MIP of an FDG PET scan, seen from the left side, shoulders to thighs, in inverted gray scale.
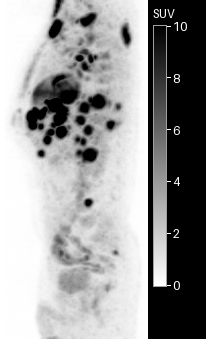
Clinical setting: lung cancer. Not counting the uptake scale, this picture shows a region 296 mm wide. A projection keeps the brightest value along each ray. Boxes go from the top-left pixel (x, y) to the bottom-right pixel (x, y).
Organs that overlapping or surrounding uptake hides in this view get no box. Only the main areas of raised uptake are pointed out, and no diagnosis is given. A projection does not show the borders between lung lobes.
Organs that stand out:
Heart: (27, 58) to (95, 114); peak above the display maximum of SUV 10
Bladder: (54, 268) to (92, 297); SUV up to 4.7 here
Kidney region: (78, 129) to (110, 186); SUV up to 4.4 here
An area of increased uptake lies at the level of the lower chest or upper abdomen, covering (35, 97) to (62, 146); peak above the display maximum of SUV 10. Focal uptake at the level of the lower chest or upper abdomen, at (24, 109) to (37, 131): peak above the display maximum of SUV 10. Increased uptake at the level of the chest covers (57, 11) to (105, 57) (peak above the display maximum of SUV 10). An area of increased uptake lies at the level of the chest, covering (70, 60) to (103, 74); peak above the display maximum of SUV 10. There is a focus of increased uptake at the level of the abdomen (peak above the display maximum of SUV 10), at (82, 197) to (94, 208). Focal uptake at the level of the chest, at (88, 77) to (90, 81): peak above the display maximum of SUV 10.
Further areas of uptake project over the abdomen or pelvis at (72, 123) to (99, 165), (74, 92) to (112, 115), (51, 233) to (65, 261), (54, 124) to (72, 140), (103, 118) to (120, 132) and (72, 114) to (89, 127); highest among them: peak above the display maximum of SUV 10.